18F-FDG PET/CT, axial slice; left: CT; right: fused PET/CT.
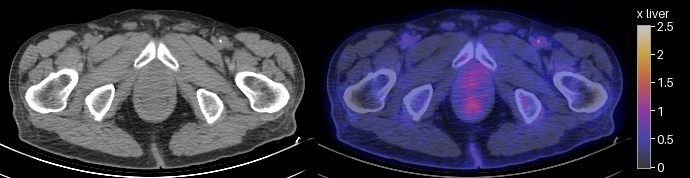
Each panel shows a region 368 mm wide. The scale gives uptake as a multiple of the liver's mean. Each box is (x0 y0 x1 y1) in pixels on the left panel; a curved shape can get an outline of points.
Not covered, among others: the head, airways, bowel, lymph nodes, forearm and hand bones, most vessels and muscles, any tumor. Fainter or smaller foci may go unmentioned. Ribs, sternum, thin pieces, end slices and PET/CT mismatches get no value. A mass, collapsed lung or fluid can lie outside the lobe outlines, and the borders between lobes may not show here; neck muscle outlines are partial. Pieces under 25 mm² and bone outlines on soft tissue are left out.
The slice passes through the pelvis.
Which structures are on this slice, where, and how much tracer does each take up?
Left femoral artery: (221 37 226 43). The left gluteus maximus is at (172 115 264 155), about 0.3 x liver. Right gluteus maximus (34 116 139 155): about 0.3 x liver. The left iliopsoas muscle is at (234 49 254 66), about 0.4 x liver. Right iliopsoas muscle, (57 46 79 64), about 0.3 x liver. Left ischium, (197 89 222 123), about 0.6 x liver. Left pubis, (157 43 178 70), about 0.5 x liver. Right ischium (85 84 114 120): about 0.5 x liver. Right pubis, (134 42 154 67), about 0.6 x liver. The left femur is at (235 70 288 112), about 0.3 x liver. The right femur is at (26 68 78 112), about 0.3 x liver.